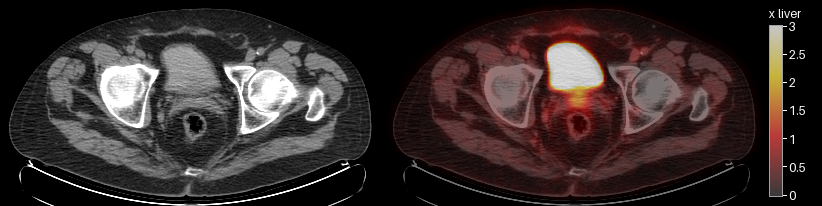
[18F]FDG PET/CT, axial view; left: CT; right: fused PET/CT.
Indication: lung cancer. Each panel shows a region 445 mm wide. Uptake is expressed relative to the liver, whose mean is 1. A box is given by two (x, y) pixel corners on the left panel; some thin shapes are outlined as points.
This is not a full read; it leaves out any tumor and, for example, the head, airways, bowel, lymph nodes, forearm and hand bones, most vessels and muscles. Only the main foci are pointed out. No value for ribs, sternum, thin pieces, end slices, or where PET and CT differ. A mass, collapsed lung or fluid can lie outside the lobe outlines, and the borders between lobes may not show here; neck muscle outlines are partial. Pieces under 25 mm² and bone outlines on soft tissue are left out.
Pelvic level.
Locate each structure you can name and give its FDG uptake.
Anatomy and uptake:
Urinary bladder: (163, 45)-(218, 94); peak above 3 times the liver's mean, the top of the scale
Left femoral artery: (256, 47)-(264, 55)
Right external iliac or femoral artery: (126, 46)-(134, 52)
Left femoral vein: (245, 50)-(255, 61)
Right external iliac or femoral vein: (135, 49)-(144, 58)
Left gluteus maximus: outline (326, 125) (330, 127) (330, 137) (317, 148) (280, 156) (225, 177) (212, 175) (214, 170) (248, 148) (276, 139) (307, 134); mean uptake 0.3 times the liver's
Right gluteus maximus: outline (67, 122) (79, 124) (167, 166) (170, 175) (158, 178) (143, 174) (74, 146) (61, 130) (61, 126); mean uptake 0.3 times the liver's
Right gluteus medius: (49, 75)-(84, 119); mean uptake 0.3 times the liver's
Right gluteus minimus: outline (78, 69) (84, 71) (86, 79) (101, 98) (107, 110) (106, 114) (100, 112) (81, 92) (76, 81); mean uptake 0.3 times the liver's
Left iliopsoas: (265, 49)-(294, 75); mean uptake 0.3 times the liver's
Right iliopsoas: (93, 45)-(132, 65); mean uptake 0.4 times the liver's
Left hip bone around the acetabulum: (225, 66)-(278, 133); mean uptake 0.3 times the liver's
Right ilium and acetabulum: (101, 64)-(157, 127); mean uptake 0.2 times the liver's
Coccyx or lowest sacrum: (177, 168)-(202, 175)
Left femur: (248, 69)-(297, 111) and (306, 88)-(324, 119); mean uptake 0.1 times the liver's
Right femur: (110, 75)-(135, 99)